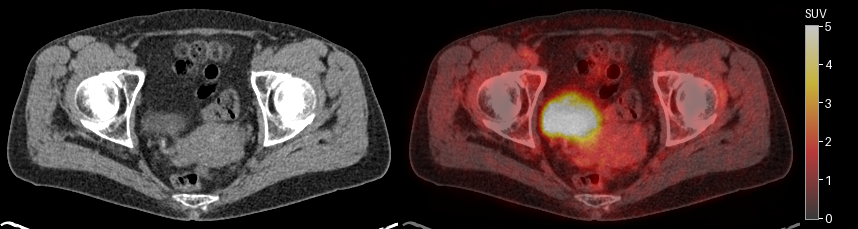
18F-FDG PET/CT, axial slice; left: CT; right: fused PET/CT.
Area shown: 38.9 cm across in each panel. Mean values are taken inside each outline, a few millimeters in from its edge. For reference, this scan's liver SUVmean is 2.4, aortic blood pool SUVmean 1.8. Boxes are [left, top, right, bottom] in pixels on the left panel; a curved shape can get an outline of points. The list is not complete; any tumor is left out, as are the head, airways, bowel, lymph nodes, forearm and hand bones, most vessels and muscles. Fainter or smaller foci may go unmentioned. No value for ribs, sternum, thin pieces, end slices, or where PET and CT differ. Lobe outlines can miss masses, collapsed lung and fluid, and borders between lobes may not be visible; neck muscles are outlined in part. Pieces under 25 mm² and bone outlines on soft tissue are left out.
Pelvic level.
Outlined structures:
- Bladder: [142, 112, 183, 133]; peak above the display maximum of SUV 5
- Left external iliac or femoral artery: [262, 48, 273, 57]
- Right external iliac or femoral artery: [116, 45, 126, 54]
- Left external iliac or femoral vein: [251, 54, 264, 70]
- Right external iliac or femoral vein: [124, 51, 135, 64]
- Left gluteus maximus: outline 361,128 363,150 354,161 285,177 247,196 231,196 231,189 245,175 267,168 295,152 327,145; mean SUV 0.6
- Right gluteus maximus: outline 34,132 95,152 147,175 163,189 166,201 95,171 51,167 37,162 31,153; mean SUV 0.6
- Left gluteus medius: [322, 80, 361, 139]; mean SUV 0.8
- Right gluteus medius: [27, 69, 63, 136]; mean SUV 0.9
- Left gluteus minimus: outline 333,71 340,77 337,102 323,127 313,131 313,121 327,102 328,77; mean SUV 0.9
- Right gluteus minimus: outline 57,71 61,71 63,77 60,86 61,100 73,112 80,123 80,128 74,127 54,102 53,81
- Left iliopsoas muscle: [268, 43, 317, 71]; mean SUV 0.9
- Right iliopsoas muscle: [77, 41, 121, 67]; mean SUV 0.9
- Left pelvic bone around the acetabulum: [250, 71, 314, 145]; mean SUV 1.1
- Right pelvic bone around the acetabulum: [85, 69, 144, 147]; mean SUV 1.2
- Sacrum: [174, 194, 217, 208]; mean SUV 0.7
- Left femur: [274, 76, 315, 120]; mean SUV 0.6
- Right femur: [76, 74, 118, 122]; mean SUV 0.7
On PET there is increased uptake at [141, 96, 195, 137], in or next to the bladder (peak above the display maximum of SUV 5).